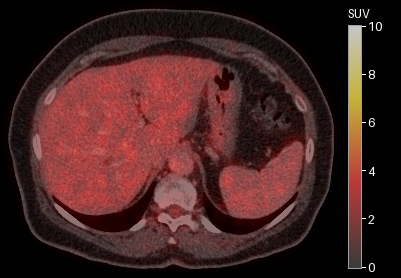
FDG PET/CT, axial view; PET fused with CT.
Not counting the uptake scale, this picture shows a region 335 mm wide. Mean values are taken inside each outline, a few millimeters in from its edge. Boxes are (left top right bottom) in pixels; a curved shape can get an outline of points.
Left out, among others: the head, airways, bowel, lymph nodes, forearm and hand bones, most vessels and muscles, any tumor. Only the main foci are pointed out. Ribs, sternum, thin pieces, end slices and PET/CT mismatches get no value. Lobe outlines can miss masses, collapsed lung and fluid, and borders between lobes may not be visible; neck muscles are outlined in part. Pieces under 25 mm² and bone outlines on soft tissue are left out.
Lower chest and upper abdomen.
Outlined structures:
Liver: (40 56 221 215); mean SUV 2.6
Lower lobe of the left lung: outline 203,196 220,213 247,220 270,216 295,196 270,221 244,233 228,232 214,225
Lower lobe of the right lung: outline 153,183 141,216 127,229 96,229 71,215 60,204 83,216 106,216 135,205; mean SUV 0.8, well below the liver
Spleen: (219 142 303 218); mean SUV 2.3, similar to the liver
Stomach with its contents: (207 66 241 158); mean SUV 1.6, below the liver
Aorta: (168 151 193 175); mean SUV 2.4, similar to the liver
IVC: (142 146 158 164)
Portal or splenic vein: (136 117 144 127) and (136 97 141 102)
Left paraspinal muscles: (177 228 232 255); mean SUV 1.0
Right paraspinal muscles: (114 225 167 252); mean SUV 0.9
Vertebra: (155 182 196 209) and (158 214 197 230)
Right ribs: (45 89 55 104) and (34 136 41 158) and (56 205 85 229) and (131 220 145 230)
Left ribs: (296 97 306 110) and (307 139 312 162) and (265 205 292 229) and (201 217 219 232)